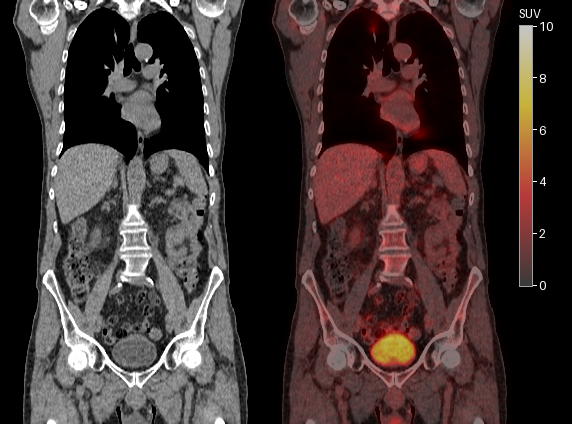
18F-FDG PET/CT, coronal slice; CT on the left, PET fused with CT on the right.
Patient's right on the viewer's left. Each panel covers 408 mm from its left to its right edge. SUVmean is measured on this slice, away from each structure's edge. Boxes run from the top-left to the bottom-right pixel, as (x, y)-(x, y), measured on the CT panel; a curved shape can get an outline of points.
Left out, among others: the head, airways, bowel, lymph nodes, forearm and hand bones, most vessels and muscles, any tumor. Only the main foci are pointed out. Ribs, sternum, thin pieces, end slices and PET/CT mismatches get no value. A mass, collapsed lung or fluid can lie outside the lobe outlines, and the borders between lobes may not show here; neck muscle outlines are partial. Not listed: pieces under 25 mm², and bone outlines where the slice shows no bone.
The plane lies in the middle of the trunk.
Anatomy and uptake:
Left adrenal gland: (153, 176)-(162, 181)
Right adrenal gland: (108, 176)-(116, 190)
Urinary bladder: (112, 334)-(155, 367); peak SUV 7.8 in this picture
Right kidney: (92, 229)-(99, 245)
Liver: (55, 143)-(120, 222); SUVmean about 2.1
Left lower lobe: (143, 113)-(207, 170); SUVmean about 0.4
Right lower lobe: (61, 109)-(136, 157); SUVmean about 0.3
Right middle lobe: (63, 86)-(116, 127); SUVmean about 0.3
Left upper lobe: (137, 11)-(202, 115); SUVmean about 0.4
Right upper lobe: (65, 9)-(128, 91); SUVmean about 0.4
Pancreas: (168, 189)-(173, 194)
Spleen: (165, 150)-(206, 194); SUVmean about 1.9
Stomach: (150, 154)-(168, 173); SUVmean about 2.5
Left atrium: (123, 92)-(158, 128); SUVmean about 1.6
Aorta: (126, 156)-(144, 202) and (135, 45)-(152, 59); SUVmean about 1.8
Left iliac artery: (143, 276)-(152, 286) and (165, 313)-(170, 320)
Right iliac artery: (110, 281)-(122, 294) and (98, 315)-(100, 320)
Left external iliac vein: (166, 321)-(172, 333)
Left iliac vein: (134, 278)-(142, 284)
Right common iliac vein: (116, 266)-(123, 280)
Right external iliac vein: (95, 321)-(100, 333)
Portal and splenic vein: (173, 178)-(180, 185)
Pulmonary artery: (110, 75)-(135, 91) and (143, 66)-(154, 78); SUVmean about 1.6
Left gluteus medius: (215, 287)-(229, 340); SUVmean about 0.9
Right gluteus medius: (35, 300)-(50, 344); SUVmean about 0.9
Left gluteus minimus: (206, 298)-(220, 346); SUVmean about 0.9
Right gluteus minimus: (49, 295)-(59, 348); SUVmean about 1.0
Left iliopsoas: outline (157, 257) (172, 274) (182, 295) (185, 308) (188, 308) (193, 300) (201, 294) (206, 283) (205, 297) (198, 306) (191, 324) (179, 333) (175, 333) (173, 329) (161, 292) and (196, 360)-(211, 382); SUVmean about 1.0
Right iliopsoas: outline (108, 268) (111, 269) (109, 270) (106, 294) (95, 317) (93, 331) (91, 335) (86, 335) (66, 309) (61, 295) (83, 311) (96, 281) and (57, 366)-(74, 385); SUVmean about 0.9
Left hip bone: outline (214, 266) (219, 268) (222, 279) (207, 302) (205, 322) (203, 323) (203, 339) (186, 351) (184, 361) (170, 369) (160, 365) (144, 381) (144, 384) (138, 387) (136, 373) (154, 366) (170, 341) (178, 334) (182, 334) (192, 327) (199, 306) (206, 297); SUVmean about 1.1
Right ilium, acetabulum and superior pubic ramus: outline (47, 270) (51, 270) (62, 303) (76, 327) (86, 336) (97, 341) (115, 366) (133, 373) (134, 384) (126, 384) (109, 367) (103, 367) (100, 370) (93, 369) (85, 363) (84, 358) (78, 352) (74, 352) (66, 344) (59, 306) (42, 280); SUVmean about 1.1
Left clavicle: (170, 0)-(178, 7)
Right clavicle: (74, 0)-(85, 8); SUVmean about 0.6
Left femur: (182, 349)-(200, 369) and (214, 416)-(223, 423); SUVmean about 0.5
Right femur: (68, 351)-(86, 370) and (46, 418)-(55, 423); SUVmean about 0.5
Left humerus: (196, 0)-(225, 16); SUVmean about 0.3
Right humerus: (29, 0)-(58, 25); SUVmean about 0.3
Right scapula: (40, 21)-(56, 35) and (64, 0)-(71, 8); SUVmean about 1.0
Vertebrae (parts of five levels): (112, 0)-(142, 14) and (123, 15)-(133, 18) and (123, 210)-(142, 224) and (120, 229)-(148, 250) and (121, 253)-(150, 275); SUVmean about 2.1
Right ribs: (96, 0)-(102, 5) and (67, 30)-(75, 40) and (63, 51)-(66, 63) and (60, 69)-(64, 80) and (58, 86)-(62, 95) and (59, 103)-(62, 112) and (60, 122)-(64, 132) and (56, 143)-(62, 155) and (51, 165)-(56, 175) and (49, 189)-(52, 198) and (53, 221)-(56, 232)
Left ribs: (153, 0)-(172, 12) and (184, 28)-(193, 38) and (194, 49)-(198, 57) and (199, 68)-(203, 78) and (202, 86)-(205, 95) and (204, 103)-(207, 113) and (204, 122)-(209, 134) and (207, 144)-(212, 157) and (209, 165)-(213, 175) and (210, 193)-(214, 205)